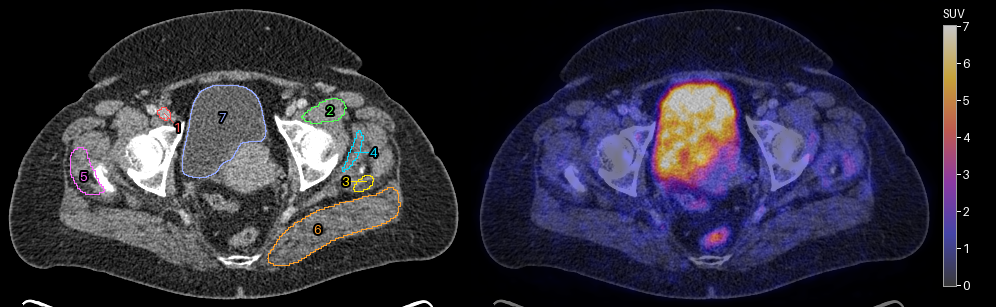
18F-FDG PET/CT, axial slice; left: CT; right: fused PET/CT.
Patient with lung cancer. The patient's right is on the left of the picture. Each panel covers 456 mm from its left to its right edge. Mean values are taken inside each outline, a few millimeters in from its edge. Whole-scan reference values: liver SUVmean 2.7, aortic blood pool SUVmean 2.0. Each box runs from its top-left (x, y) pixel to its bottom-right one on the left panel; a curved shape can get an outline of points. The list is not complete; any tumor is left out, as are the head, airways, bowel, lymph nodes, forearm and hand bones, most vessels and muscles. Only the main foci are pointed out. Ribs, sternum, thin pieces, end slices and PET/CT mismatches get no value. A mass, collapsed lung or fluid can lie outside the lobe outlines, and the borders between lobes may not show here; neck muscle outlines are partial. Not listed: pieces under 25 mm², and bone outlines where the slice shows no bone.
Pelvic level.
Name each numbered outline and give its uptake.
1: right external iliac or femoral vein
2: left iliopsoas, SUVmean 0.9
3: left gluteus medius
4: left gluteus minimus
5: right gluteus medius, SUVmean 1.0
6: left gluteus maximus, SUVmean 0.8
7: urinary bladder, peak above SUV 7, the top of the scale
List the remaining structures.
Left external iliac or femoral artery: (297, 98) to (307, 108)
Right femoral artery: (147, 104) to (156, 114)
Left external iliac or femoral vein: (285, 104) to (295, 115)
Right gluteus maximus: (65, 199) to (210, 268); SUVmean 0.8
Right iliopsoas: (116, 109) to (147, 128); SUVmean 1.1
Left hip bone around the acetabulum: (275, 117) to (336, 190); SUVmean 1.0
Right hip bone around the acetabulum: (129, 123) to (184, 196); SUVmean 1.0
Coccyx or lowest sacrum: (220, 255) to (259, 265)
Left femur: (301, 127) to (337, 163); SUVmean 0.7
Right femur: (124, 134) to (162, 171) and (94, 164) to (113, 192); SUVmean 0.7